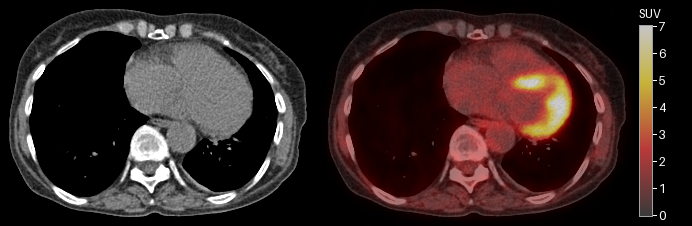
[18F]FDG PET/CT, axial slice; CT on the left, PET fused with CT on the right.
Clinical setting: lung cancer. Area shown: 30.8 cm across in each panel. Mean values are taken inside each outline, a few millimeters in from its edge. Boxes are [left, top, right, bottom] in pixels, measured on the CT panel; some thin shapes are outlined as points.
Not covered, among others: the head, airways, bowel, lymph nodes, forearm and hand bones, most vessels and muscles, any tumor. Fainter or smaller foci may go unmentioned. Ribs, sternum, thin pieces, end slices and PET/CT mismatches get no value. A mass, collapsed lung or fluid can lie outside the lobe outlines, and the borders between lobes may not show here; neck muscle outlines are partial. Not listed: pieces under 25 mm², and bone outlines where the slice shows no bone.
The slice passes through the chest.
| Structure | Location | Uptake |
|---|---|---|
| left lower lobe | [183, 123, 272, 191] | SUVmean 0.5 |
| right lower lobe | [29, 67, 147, 195] | SUVmean 0.5 |
| right middle lobe | [48, 32, 139, 88] | SUVmean 0.3 |
| left upper lobe | outline 228,50 248,59 269,83 276,107 273,135 248,122 254,111 253,83 245,67 | SUVmean 0.5 |
| myocardium | outline 214,69 235,70 252,87 252,112 238,131 228,135 211,134 202,123 222,127 239,117 245,105 245,92 236,79 220,78 182,88 183,81 194,73 | SUVmean 4.7 |
| left atrium | [165, 95, 201, 122] | SUVmean 1.5 |
| right atrium | [123, 56, 178, 111] | SUVmean 1.5 |
| left ventricle | [183, 78, 244, 126] | SUVmean 3.0 |
| right ventricle | [156, 44, 232, 83] | SUVmean 1.5 |
| aorta | [166, 123, 195, 152] | SUVmean 1.6 |
| left deep back muscles | [157, 184, 199, 208] | SUVmean 1.0 |
| right deep back muscles | [105, 186, 145, 208] | SUVmean 1.1 |
| sternum | [149, 30, 168, 38] | - |
| vertebrae (parts of two levels) | [137, 126, 151, 131] and [129, 138, 168, 160] and [157, 166, 166, 173] and [132, 169, 140, 173] and [131, 172, 168, 191] | - |
| right ribs | [57, 39, 78, 54] and [32, 66, 44, 80] and [26, 96, 31, 115] and [28, 135, 35, 160] and [54, 187, 85, 203] | - |
| left ribs | [257, 64, 272, 83] and [276, 95, 284, 112] and [274, 123, 282, 143] and [248, 159, 269, 188] and [169, 161, 183, 183] and [206, 193, 235, 203] | - |